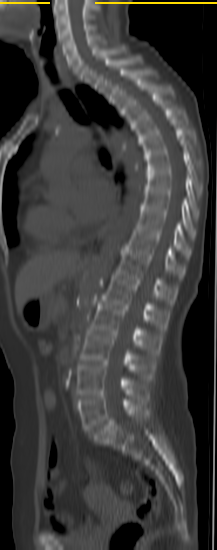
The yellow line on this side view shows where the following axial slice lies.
The slice is at C2.
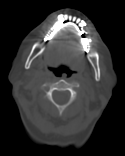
Transverse CT slice, bone window.
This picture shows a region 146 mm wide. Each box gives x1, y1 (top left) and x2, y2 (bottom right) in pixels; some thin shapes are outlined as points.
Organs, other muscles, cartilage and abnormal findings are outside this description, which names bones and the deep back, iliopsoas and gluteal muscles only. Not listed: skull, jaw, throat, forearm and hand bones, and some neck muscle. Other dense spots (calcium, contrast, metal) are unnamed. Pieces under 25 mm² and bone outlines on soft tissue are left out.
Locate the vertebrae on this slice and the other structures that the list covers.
| Structure | Location |
|---|---|
| C2 vertebra | outline 60,80 78,84 72,88 75,91 74,99 60,115 58,108 46,97 41,87 44,83 |